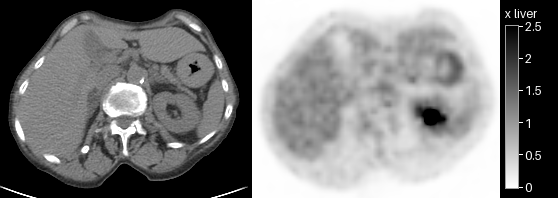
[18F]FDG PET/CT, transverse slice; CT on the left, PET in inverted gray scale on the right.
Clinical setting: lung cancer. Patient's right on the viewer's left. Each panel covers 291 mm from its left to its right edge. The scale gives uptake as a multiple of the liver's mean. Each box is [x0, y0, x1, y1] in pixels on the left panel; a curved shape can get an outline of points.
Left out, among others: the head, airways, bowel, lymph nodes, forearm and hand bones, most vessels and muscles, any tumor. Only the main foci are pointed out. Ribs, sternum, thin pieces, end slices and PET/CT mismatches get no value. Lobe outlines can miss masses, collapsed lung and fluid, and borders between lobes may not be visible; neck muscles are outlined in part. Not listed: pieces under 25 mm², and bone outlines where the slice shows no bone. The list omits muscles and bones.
The slice passes through the abdomen.
[{"structure": "left adrenal gland", "location": "[155, 78, 160, 82]"}, {"structure": "right adrenal gland", "location": "[88, 92, 99, 115]"}, {"structure": "gallbladder", "location": "[84, 32, 102, 59]", "uptake": "mean uptake 0.4 times the liver's"}, {"structure": "left kidney", "location": "[153, 92, 196, 132]", "uptake": "mean uptake 1.6 times the liver's"}, {"structure": "liver", "location": "outline 80,25 95,25 125,32 175,27 195,38 201,47 174,60 157,61 142,54 136,38 125,40 125,47 117,49 103,46 100,38 92,31 85,32 84,50 102,65 95,76 95,86 87,94 88,115 82,141 68,154 56,155 29,141 21,123 21,105 30,80 41,68 55,44", "uptake": "mean uptake on this slice 1.1 times the whole liver's mean"}, {"structure": "pancreas", "location": "outline 161,66 165,66 179,80 180,87 186,88 195,97 189,97 189,94 179,87 177,83 170,82 165,78 158,78 158,70 156,69 159,69"}, {"structure": "spleen", "location": "[196, 82, 223, 137]", "uptake": "mean uptake 0.9 times the liver's"}, {"structure": "stomach", "location": "[176, 53, 211, 87]", "uptake": "mean uptake 1.2 times the liver's"}, {"structure": "aorta", "location": "[126, 65, 146, 82]", "uptake": "mean uptake 1.0 times the liver's"}, {"structure": "inferior vena cava", "location": "[96, 65, 120, 88]", "uptake": "mean uptake 0.8 times the liver's"}]
Increased uptake in or close to the left kidney lies at [166, 108, 193, 125]; peak above 2.5 times the liver's mean, the top of the scale.